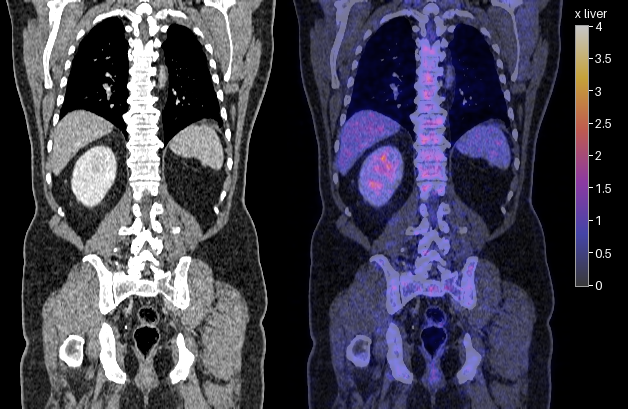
PET/CT with FDG, coronal view; CT on the left, PET fused with CT on the right.
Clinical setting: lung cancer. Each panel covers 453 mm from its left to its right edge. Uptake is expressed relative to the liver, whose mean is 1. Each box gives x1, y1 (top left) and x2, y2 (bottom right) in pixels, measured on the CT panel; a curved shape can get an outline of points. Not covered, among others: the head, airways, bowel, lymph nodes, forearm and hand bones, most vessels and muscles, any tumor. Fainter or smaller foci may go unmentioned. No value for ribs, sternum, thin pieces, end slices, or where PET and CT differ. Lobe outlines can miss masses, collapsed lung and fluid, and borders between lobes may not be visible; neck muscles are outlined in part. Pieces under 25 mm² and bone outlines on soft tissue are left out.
The plane lies in the back part of the trunk.
Right kidney x1=71 y1=144 x2=115 y2=205: about 1.1 x liver. Liver, x1=51 y1=111 x2=112 y2=173, mean uptake on this slice 1.0 times the whole liver's mean. Lower lobe of the left lung, x1=162 y1=43 x2=221 y2=143, about 0.3 x liver. Lower lobe of the right lung x1=60 y1=60 x2=127 y2=136: about 0.3 x liver. Upper lobe of the left lung, x1=165 y1=24 x2=205 y2=63, about 0.2 x liver. The upper lobe of the right lung is at x1=68 y1=19 x2=127 y2=82, about 0.2 x liver. The spleen is at x1=170 y1=126 x2=223 y2=170, about 0.8 x liver. The aorta is at x1=158 y1=68 x2=166 y2=87. Left paraspinal muscles x1=160 y1=235 x2=184 y2=260 and x1=151 y1=0 x2=164 y2=10: about 0.5 x liver. The right paraspinal muscles are at x1=127 y1=0 x2=136 y2=7. Left gluteus maximus, x1=203 y1=283 x2=246 y2=408, about 0.2 x liver. Right gluteus maximus x1=45 y1=293 x2=54 y2=340: about 0.3 x liver. Left gluteus medius x1=188 y1=259 x2=212 y2=309: about 0.3 x liver. Right gluteus medius, x1=50 y1=261 x2=96 y2=339, about 0.3 x liver. Left psoas muscle: x1=163 y1=191 x2=170 y2=202. The right psoas muscle is at x1=112 y1=186 x2=129 y2=224, about 0.3 x liver. Left iliac bone, x1=174 y1=257 x2=189 y2=309, about 0.9 x liver. Left ischium x1=170 y1=334 x2=193 y2=382: about 0.7 x liver. Right pelvic bone x1=99 y1=323 x2=125 y2=384: about 0.7 x liver. Right iliac bone, outline 90,253 99,257 101,264 112,274 110,290 114,307 106,312 102,312 99,305 99,276 95,268 87,260 83,260 83,257, about 0.7 x liver. Sacrum x1=113 y1=270 x2=176 y2=305: about 0.8 x liver. The right femur is at x1=59 y1=336 x2=83 y2=367, about 0.5 x liver. The left scapula is at outline 204,0 234,0 233,5 226,9 226,16 231,39 230,74 228,80 225,80 224,78 230,59 230,43 227,33 226,21 224,15 218,8 206,5 204,3, about 0.4 x liver. Right scapula outline 48,0 79,0 69,1 61,11 56,35 48,56 47,68 51,81 50,87 45,85 43,67 43,53 51,31: about 0.4 x liver. Vertebrae (parts of 18 levels), x1=140 y1=0 x2=148 y2=1 and x1=137 y1=4 x2=150 y2=14 and x1=123 y1=9 x2=140 y2=23 and x1=156 y1=9 x2=167 y2=18 and x1=147 y1=17 x2=155 y2=25 and x1=132 y1=24 x2=137 y2=35 and x1=149 y1=26 x2=158 y2=35 and x1=133 y1=41 x2=153 y2=55 and x1=131 y1=58 x2=151 y2=70 and x1=131 y1=71 x2=150 y2=85 and x1=131 y1=84 x2=150 y2=98 and x1=133 y1=99 x2=155 y2=112 and x1=129 y1=114 x2=155 y2=127 and x1=128 y1=129 x2=155 y2=143 and x1=128 y1=144 x2=158 y2=160 and x1=129 y1=163 x2=159 y2=179 and x1=131 y1=182 x2=158 y2=198 and x1=149 y1=203 x2=162 y2=230 and x1=133 y1=204 x2=140 y2=230 and x1=119 y1=220 x2=136 y2=234 and x1=156 y1=221 x2=161 y2=232 and x1=173 y1=227 x2=179 y2=232 and x1=135 y1=231 x2=157 y2=250 and x1=131 y1=240 x2=136 y2=254 and x1=157 y1=240 x2=162 y2=252 and x1=133 y1=250 x2=157 y2=265 and x1=127 y1=257 x2=143 y2=273 and x1=149 y1=265 x2=160 y2=271, about 1.2 x liver. The right ribs are at outline 115,9 121,9 122,14 113,14 112,16 106,16 105,18 102,18 101,20 93,23 95,22 95,19 102,13 110,13 and x1=126 y1=26 x2=131 y2=31 and x1=76 y1=30 x2=83 y2=38 and x1=129 y1=38 x2=133 y2=46 and x1=69 y1=47 x2=73 y2=53 and x1=128 y1=51 x2=130 y2=55 and x1=65 y1=60 x2=70 y2=70 and x1=60 y1=77 x2=66 y2=87 and x1=57 y1=96 x2=62 y2=106 and x1=53 y1=114 x2=58 y2=125 and x1=48 y1=141 x2=51 y2=151 and x1=46 y1=173 x2=49 y2=183 and x1=57 y1=208 x2=62 y2=215. The left ribs are at x1=168 y1=9 x2=183 y2=16 and x1=160 y1=26 x2=167 y2=31 and x1=194 y1=28 x2=201 y2=37 and x1=154 y1=38 x2=159 y2=48 and x1=205 y1=45 x2=211 y2=53 and x1=153 y1=51 x2=157 y2=61 and x1=210 y1=60 x2=214 y2=68 and x1=212 y1=75 x2=217 y2=83 and x1=217 y1=90 x2=222 y2=100 and x1=221 y1=109 x2=226 y2=119 and x1=226 y1=129 x2=230 y2=140 and x1=227 y1=158 x2=231 y2=168 and x1=221 y1=191 x2=223 y2=200 and x1=215 y1=206 x2=217 y2=211.
On PET there is increased uptake at x1=84 y1=182 x2=86 y2=187 and x1=94 y1=156 x2=97 y2=160, in or next to the right kidney (highest among them: up to 2.6 x liver).